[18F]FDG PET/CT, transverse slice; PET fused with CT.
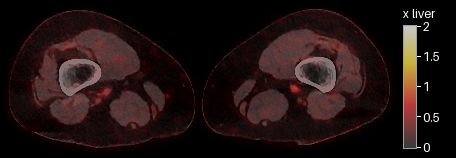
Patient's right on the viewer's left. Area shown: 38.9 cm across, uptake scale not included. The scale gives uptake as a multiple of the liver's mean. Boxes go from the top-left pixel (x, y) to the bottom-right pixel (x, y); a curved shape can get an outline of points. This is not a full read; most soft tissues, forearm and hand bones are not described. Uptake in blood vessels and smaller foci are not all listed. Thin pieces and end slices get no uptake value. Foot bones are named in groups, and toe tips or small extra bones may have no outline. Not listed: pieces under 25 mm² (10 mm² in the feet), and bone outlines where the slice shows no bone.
Thighs.
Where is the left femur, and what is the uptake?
At (295, 57) to (335, 91); mean uptake 0.1 times the liver's.
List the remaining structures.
Right femur: (58, 58) to (100, 95); mean uptake 0.1 times the liver's